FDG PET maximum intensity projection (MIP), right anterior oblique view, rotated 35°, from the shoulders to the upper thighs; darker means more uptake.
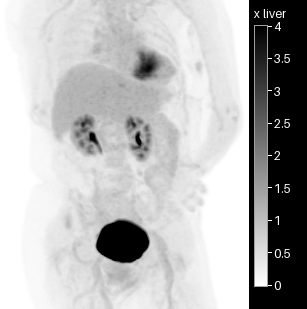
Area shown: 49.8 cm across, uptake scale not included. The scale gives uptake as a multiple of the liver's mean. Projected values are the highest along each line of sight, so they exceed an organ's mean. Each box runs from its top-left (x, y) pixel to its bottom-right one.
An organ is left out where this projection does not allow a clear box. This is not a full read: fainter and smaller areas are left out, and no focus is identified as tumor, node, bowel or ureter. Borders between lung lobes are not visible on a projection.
[{"structure": "heart", "location": "(106, 46) to (176, 91)", "uptake": "peak above 4 times the liver's mean, the top of the scale"}, {"structure": "liver", "location": "(51, 64) to (171, 147)", "uptake": "projected value about 1.1 x the liver's mean"}, {"structure": "left kidney", "location": "(121, 110) to (158, 166)", "uptake": "peak above 4 times the liver's mean, the top of the scale"}, {"structure": "right kidney", "location": "(68, 111) to (103, 166)", "uptake": "peak above 4 times the liver's mean, the top of the scale"}, {"structure": "urinary bladder", "location": "(96, 227) to (150, 263)", "uptake": "peak above 4 times the liver's mean, the top of the scale"}]
Further areas of uptake project over the abdomen or pelvis at (95, 218) to (147, 252); peak above 4 times the liver's mean, the top of the scale.